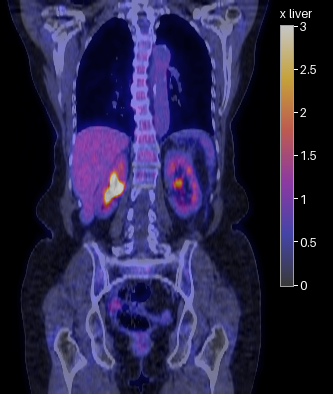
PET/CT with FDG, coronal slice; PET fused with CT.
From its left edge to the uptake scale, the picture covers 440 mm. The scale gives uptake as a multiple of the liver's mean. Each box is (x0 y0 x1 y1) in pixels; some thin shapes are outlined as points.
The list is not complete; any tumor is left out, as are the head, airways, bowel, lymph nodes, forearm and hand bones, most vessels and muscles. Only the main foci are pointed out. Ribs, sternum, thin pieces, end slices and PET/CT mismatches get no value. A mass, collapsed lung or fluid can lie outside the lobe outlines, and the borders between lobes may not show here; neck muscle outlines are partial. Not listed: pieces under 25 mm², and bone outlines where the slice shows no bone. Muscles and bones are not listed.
The plane lies in the middle of the trunk.
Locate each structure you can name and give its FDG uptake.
Right adrenal at (126 147 129 152). The left kidney is at (164 150 201 218), about 1.0 x liver. Right kidney (94 153 127 218): about 1.4 x liver. The liver is at (73 125 128 224), here 1.0 times the whole liver's mean. The lower lobe of the left lung is at (167 78 212 133) and (167 72 168 77), about 0.3 x liver. Lower lobe of the right lung (76 88 135 137): about 0.4 x liver. Middle lobe of the right lung: (76 94 108 115). Upper lobe of the left lung (156 16 210 87): about 0.2 x liver. Upper lobe of the right lung (76 19 132 99): about 0.2 x liver. The pancreas is at (183 153 192 162). The spleen is at outline 186,128 196,128 197,131 207,134 212,144 215,165 208,165 209,156 205,152 200,137 193,137 193,134 189,133 188,137 175,137 172,140 171,134 175,134 176,131 185,131. The aorta is at (153 44 170 137), about 0.7 x liver. The pulmonary artery is at (170 69 177 77).
Increased uptake in or close to the left kidney lies at (175 178 181 187); up to 2.6 x liver. Increased uptake in or close to the right kidney lies at (104 172 124 205); peak above the display maximum of 3 x liver.